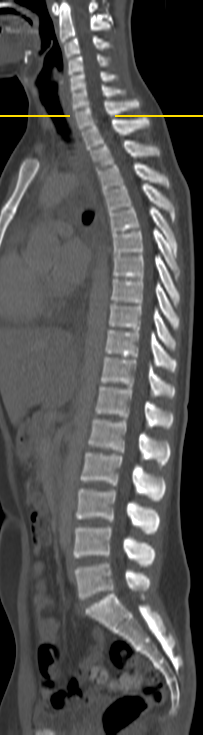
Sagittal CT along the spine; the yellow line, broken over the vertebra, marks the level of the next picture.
The line crosses the C7 vertebral body.
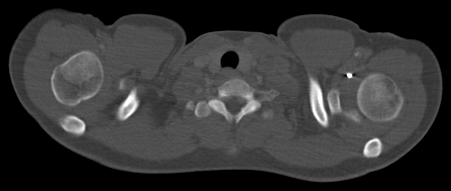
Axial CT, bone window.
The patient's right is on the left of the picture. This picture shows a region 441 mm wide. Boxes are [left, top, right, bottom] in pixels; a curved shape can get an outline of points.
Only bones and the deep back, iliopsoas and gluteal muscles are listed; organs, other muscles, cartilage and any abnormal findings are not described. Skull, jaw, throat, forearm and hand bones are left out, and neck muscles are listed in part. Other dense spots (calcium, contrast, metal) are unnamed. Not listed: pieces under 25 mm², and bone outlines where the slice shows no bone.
[{"structure": "C7 vertebra", "location": "outline 234,79 246,82 256,91 273,89 278,93 270,101 260,102 256,110 243,114 238,122 233,118 230,122 224,114 211,107 210,100 222,102 235,115 248,100 236,94 219,96 217,90 223,83"}, {"structure": "part of T1", "location": "[194, 102, 209, 116] and [263, 111, 270, 116]"}, {"structure": "right 1st rib", "location": "[188, 103, 194, 108]"}, {"structure": "left clavicle", "location": "[309, 76, 331, 127]"}, {"structure": "right clavicle", "location": "[115, 88, 138, 119]"}, {"structure": "left humerus", "location": "[357, 73, 403, 122]"}, {"structure": "right humerus", "location": "[51, 50, 102, 106]"}, {"structure": "left scapula", "location": "[327, 89, 364, 122] and [363, 137, 383, 157]"}, {"structure": "right scapula", "location": "[59, 114, 85, 134] and [120, 80, 124, 89]"}, {"structure": "left deep back muscles", "location": "[239, 117, 267, 145]"}, {"structure": "right deep back muscles", "location": "[197, 115, 226, 144]"}]